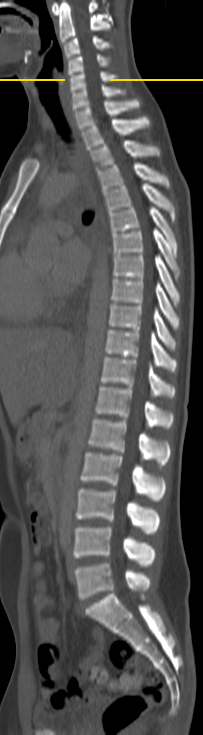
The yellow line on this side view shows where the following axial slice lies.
The line runs through the body of C5.
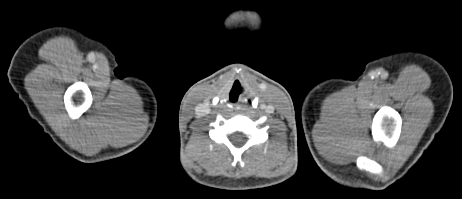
Transverse CT slice, soft-tissue window.
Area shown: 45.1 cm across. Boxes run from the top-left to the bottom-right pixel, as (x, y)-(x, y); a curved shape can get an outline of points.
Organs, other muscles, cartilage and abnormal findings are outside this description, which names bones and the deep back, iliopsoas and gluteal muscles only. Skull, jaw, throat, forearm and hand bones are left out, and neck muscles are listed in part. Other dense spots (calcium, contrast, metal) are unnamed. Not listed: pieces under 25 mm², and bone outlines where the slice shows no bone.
The C5 vertebra is at outline (218, 114) (226, 121) (235, 116) (247, 117) (254, 122) (265, 117) (254, 127) (257, 130) (268, 127) (265, 130) (267, 138) (240, 153) (242, 166) (239, 160) (232, 164) (235, 157) (227, 144) (209, 135) (209, 131) (215, 129) (211, 124) (217, 120). Left humerus at (372, 106)-(401, 147). Right humerus: (64, 81)-(91, 119). Left scapula at (357, 157)-(382, 174).